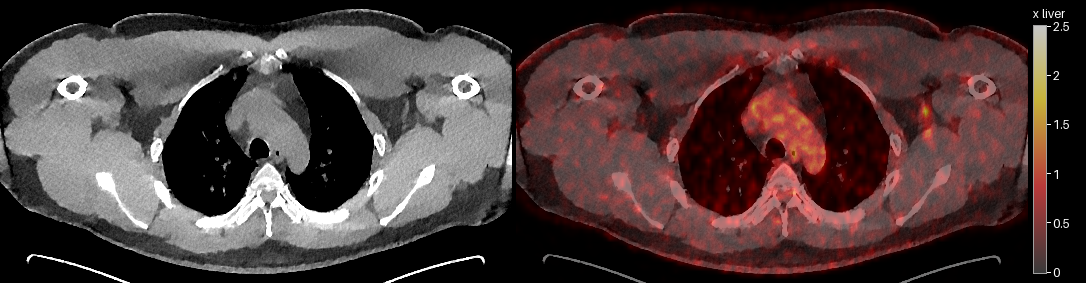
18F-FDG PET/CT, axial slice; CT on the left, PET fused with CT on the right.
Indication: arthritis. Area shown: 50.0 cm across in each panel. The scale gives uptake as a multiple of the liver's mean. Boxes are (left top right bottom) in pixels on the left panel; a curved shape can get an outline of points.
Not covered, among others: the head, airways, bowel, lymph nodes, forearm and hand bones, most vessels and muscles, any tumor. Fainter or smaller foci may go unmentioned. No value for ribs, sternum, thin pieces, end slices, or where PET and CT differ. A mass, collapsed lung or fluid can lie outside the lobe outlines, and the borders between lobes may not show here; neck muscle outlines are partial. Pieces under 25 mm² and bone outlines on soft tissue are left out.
Thoracic level.
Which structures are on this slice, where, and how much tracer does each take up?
Left upper lobe (287 70 374 212): mean uptake 0.3 times the liver's. Right upper lobe, (161 71 254 216), mean uptake 0.3 times the liver's. Aorta (247 102 309 173): mean uptake 0.9 times the liver's. Left deep back muscles (274 212 303 237): mean uptake 0.3 times the liver's. Right deep back muscles, (232 212 263 239), mean uptake 0.4 times the liver's. The left humerus is at (453 74 479 98), mean uptake 0.3 times the liver's. Right humerus, (57 74 86 99), mean uptake 0.3 times the liver's. Left scapula at outline 433,165 435,170 429,184 416,190 403,210 384,224 382,220 390,216 405,201 422,171. Right scapula: outline 101,173 111,177 117,198 129,216 142,222 145,227 136,225 123,212 115,197 101,189 96,181 96,176. Sternum at (246 53 282 70). Vertebrae (parts of two levels): (253 165 281 182) and outline 258,188 278,188 281,198 294,208 300,219 295,222 280,208 272,207 276,193 265,190 260,194 264,207 253,210 243,222 236,224 242,209 255,198 and (267 220 271 236). The right ribs are at (180 74 216 108) and (151 138 162 160) and (155 182 171 207) and outline 249,187 253,196 230,224 219,227 203,227 197,224 203,218 229,212 244,198. Left ribs at (324 71 359 102) and (374 135 384 156) and (368 171 382 194) and outline 285,186 290,195 310,211 333,212 342,209 347,211 347,216 340,221 322,223 306,220 283,196.
A focus of increased uptake lies at the level of the chest, 14 cm left of the midline, at (407 107 412 115); peak uptake 2.0 times the liver's mean.